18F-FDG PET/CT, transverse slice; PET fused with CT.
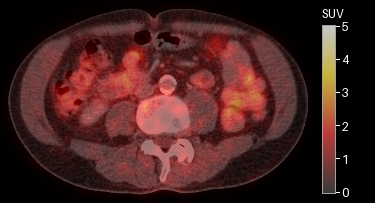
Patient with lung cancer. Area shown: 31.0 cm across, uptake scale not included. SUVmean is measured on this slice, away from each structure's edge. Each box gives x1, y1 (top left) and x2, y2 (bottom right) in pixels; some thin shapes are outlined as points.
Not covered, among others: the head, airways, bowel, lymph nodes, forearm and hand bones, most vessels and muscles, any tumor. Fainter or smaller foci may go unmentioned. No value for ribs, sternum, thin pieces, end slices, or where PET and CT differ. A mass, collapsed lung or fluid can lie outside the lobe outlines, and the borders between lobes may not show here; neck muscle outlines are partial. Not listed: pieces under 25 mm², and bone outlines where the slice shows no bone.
The slice passes through the abdomen.
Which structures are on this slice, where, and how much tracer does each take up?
[{"structure": "right kidney", "location": "x1=82 y1=105 x2=104 y2=124"}, {"structure": "aorta", "location": "x1=159 y1=75 x2=176 y2=93", "uptake": "SUVmean about 1.3"}, {"structure": "inferior vena cava", "location": "x1=136 y1=83 x2=153 y2=98"}, {"structure": "left deep back muscles", "location": "x1=173 y1=148 x2=222 y2=184", "uptake": "SUVmean about 0.9"}, {"structure": "right deep back muscles", "location": "x1=97 y1=151 x2=158 y2=184", "uptake": "SUVmean about 0.8"}, {"structure": "left psoas", "location": "x1=188 y1=91 x2=215 y2=131", "uptake": "SUVmean about 0.8"}, {"structure": "right psoas", "location": "x1=105 y1=102 x2=133 y2=134", "uptake": "SUVmean about 0.9"}, {"structure": "vertebrae (parts of two levels)", "location": "x1=137 y1=96 x2=186 y2=133 and x1=178 y1=139 x2=193 y2=161 and x1=141 y1=142 x2=150 y2=149 and outline 149,145 156,145 163,154 168,154 174,145 180,145 186,153 182,161 174,153 168,157 170,167 163,181 160,179 163,160 153,153 144,152 144,148", "uptake": "SUVmean about 1.7"}]